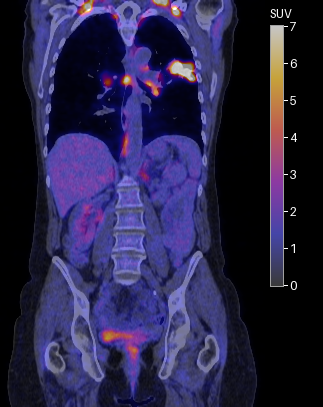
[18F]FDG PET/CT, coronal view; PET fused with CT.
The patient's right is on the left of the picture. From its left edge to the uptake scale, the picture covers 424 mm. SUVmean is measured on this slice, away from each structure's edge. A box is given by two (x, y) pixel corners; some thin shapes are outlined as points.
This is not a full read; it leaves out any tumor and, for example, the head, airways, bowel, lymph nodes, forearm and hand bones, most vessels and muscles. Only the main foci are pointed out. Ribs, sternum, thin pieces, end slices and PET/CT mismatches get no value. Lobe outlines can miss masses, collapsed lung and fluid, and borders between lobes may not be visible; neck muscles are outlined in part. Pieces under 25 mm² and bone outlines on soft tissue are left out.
The plane lies in the middle of the trunk.
Left adrenal gland: (143, 159)-(147, 168). Right adrenal gland: (107, 169)-(112, 185). Urinary bladder (100, 326)-(144, 340): peak SUV 5.7 in this picture. Right kidney (68, 197)-(94, 248): SUVmean 1.8, similar to the liver. Liver (48, 133)-(112, 217): SUVmean 1.9. Left lower lobe, (142, 96)-(202, 151) and (143, 105)-(147, 108), SUVmean 0.5, well below the liver. The right lower lobe is at (48, 84)-(124, 158) and (117, 68)-(122, 80), SUVmean 0.4, well below the liver. Left upper lobe (135, 17)-(196, 98): SUVmean 0.4 away from the focus, well below the liver. The right upper lobe is at (53, 15)-(124, 93), SUVmean 0.4, well below the liver. The pancreas is at (162, 165)-(185, 185), SUVmean 1.5, below the liver. Spleen, (158, 135)-(200, 177), SUVmean 1.5, below the liver. The stomach is at (147, 141)-(168, 160), SUVmean 1.6, below the liver. The aorta is at (125, 103)-(141, 173) and (134, 49)-(150, 72), SUVmean 1.2, below the liver. The left iliac vein is at outline (142, 263) (150, 268) (153, 277) (157, 279) (160, 287) (159, 295) (154, 290) (154, 287) (151, 286) (151, 283) (142, 275) (139, 269) (139, 264), SUVmean 1.0, below the liver. Right iliac vein at (104, 268)-(110, 280). Pulmonary artery at (143, 71)-(155, 82). The left deep back muscles are at (136, 0)-(142, 1). The right deep back muscles are at (107, 0)-(121, 5). The left gluteus maximus is at (221, 315)-(222, 325). The right gluteus maximus is at (35, 313)-(42, 342), SUVmean 0.7. The left gluteus medius is at (191, 259)-(221, 333), SUVmean 0.8. The right gluteus medius is at (40, 264)-(64, 342), SUVmean 0.8. Left gluteus minimus outline (186, 289) (190, 289) (190, 299) (202, 328) (200, 331) (196, 331) (192, 327) (189, 311) (184, 303): SUVmean 0.8. The right gluteus minimus is at (62, 294)-(73, 338). Left psoas, (144, 204)-(167, 275), SUVmean 1.1. Left iliopsoas (165, 263)-(188, 293): SUVmean 0.9. The right psoas is at (92, 206)-(113, 273), SUVmean 1.0. Right iliopsoas, (68, 266)-(91, 293), SUVmean 0.8. The left ilium, acetabulum and ischium are at outline (196, 251) (200, 251) (202, 256) (197, 261) (183, 293) (183, 305) (188, 315) (188, 331) (183, 334) (182, 348) (179, 348) (172, 358) (168, 376) (159, 378) (158, 369) (165, 355) (165, 336) (170, 316) (170, 294) (182, 284), SUVmean 0.8. The right ilium, acetabulum and ischium are at outline (54, 255) (64, 264) (73, 286) (84, 294) (88, 302) (89, 329) (94, 338) (96, 361) (103, 373) (101, 380) (95, 380) (90, 376) (89, 371) (83, 367) (82, 353) (74, 346) (71, 335) (74, 296) (62, 272) (52, 262), SUVmean 0.7. Sacrum: (116, 278)-(135, 284). The left clavicle is at (172, 0)-(180, 8). The right clavicle is at (70, 0)-(82, 5). Left femur (197, 336)-(218, 372) and (180, 332)-(188, 340): SUVmean 0.5. Right femur, (45, 341)-(64, 372), SUVmean 0.4. Left humerus (195, 0)-(222, 18): SUVmean 0.4. Right humerus: (41, 0)-(51, 5). Left scapula (195, 13)-(210, 31) and (211, 73)-(215, 97) and (180, 2)-(185, 10): SUVmean 0.7. Right scapula outline (57, 2) (64, 6) (73, 4) (76, 8) (73, 16) (64, 18) (53, 32) (42, 73) (42, 95) (39, 97) (38, 84) (52, 18) (49, 9): SUVmean 1.0. Vertebrae (parts of 8 levels) (117, 2)-(127, 8) and (129, 2)-(138, 10) and (109, 6)-(138, 29) and (121, 30)-(135, 42) and (119, 176)-(135, 185) and (116, 188)-(141, 207) and (114, 210)-(144, 228) and (112, 233)-(143, 250) and (111, 255)-(144, 273): SUVmean 1.4. The right ribs are at outline (93, 8) (105, 8) (107, 9) (107, 12) (93, 12) (92, 14) (88, 14) (71, 31) (76, 19) (89, 9) and (59, 39)-(63, 48) and (53, 54)-(57, 63) and (49, 68)-(54, 76) and (48, 84)-(53, 93) and (46, 105)-(50, 113) and (45, 124)-(47, 136) and (43, 146)-(47, 157) and (46, 176)-(48, 187). The left ribs are at (143, 9)-(155, 16) and (177, 26)-(188, 38) and (191, 49)-(195, 55) and (195, 62)-(200, 68) and (196, 75)-(200, 82) and (198, 92)-(202, 102) and (201, 113)-(204, 123) and (201, 133)-(205, 143) and (203, 156)-(205, 164) and (198, 186)-(200, 196).
On PET there is increased uptake at (103, 332)-(129, 340), in or next to the urinary bladder (peak SUV 5.7 in this picture).
Focal uptake in the left lung field, in or next to the left upper lobe, at (166, 60)-(196, 82): peak above SUV 7, the top of the scale. Focal uptake in the lower neck, left of the midline, next to the left clavicle and the left scapula, at (151, 0)-(182, 18): peak above SUV 7, the top of the scale. There is a focus of increased uptake in the lower neck, right of the midline, next to a right rib and the right clavicle (peak above SUV 7, the top of the scale), at (76, 0)-(95, 14). Focal uptake in the chest, near the midline, next to the right lower lobe, at (120, 75)-(131, 85): peak above SUV 7, the top of the scale. Focal uptake in the chest, left of the midline, next to the left upper lobe and the pulmonary artery, at (144, 81)-(160, 95): peak SUV 5.5 in this picture. Focal uptake in the right lung field, in or next to the right upper lobe, at (103, 77)-(111, 85): peak SUV 4.7 in this picture.
There is also increased uptake at (129, 347)-(136, 353) (peak SUV 5.0 in this picture), outside the named organs.